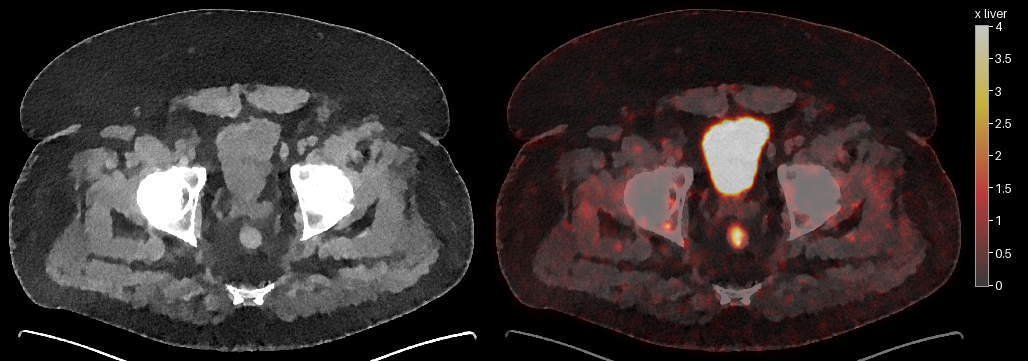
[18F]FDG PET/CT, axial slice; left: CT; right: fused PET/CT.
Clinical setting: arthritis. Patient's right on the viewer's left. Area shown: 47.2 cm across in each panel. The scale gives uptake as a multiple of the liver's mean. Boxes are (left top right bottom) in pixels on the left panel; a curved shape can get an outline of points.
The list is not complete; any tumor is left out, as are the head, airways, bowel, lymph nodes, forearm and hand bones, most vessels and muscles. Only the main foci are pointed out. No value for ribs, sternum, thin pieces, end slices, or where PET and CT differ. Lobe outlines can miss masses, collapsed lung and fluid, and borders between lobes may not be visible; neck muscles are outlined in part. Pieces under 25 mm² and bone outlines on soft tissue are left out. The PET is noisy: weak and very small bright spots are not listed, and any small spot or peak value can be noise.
Pelvis.
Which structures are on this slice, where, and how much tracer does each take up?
The urinary bladder is at (217 119 279 198), peak above 4 times the liver's mean, the top of the scale. The left external iliac or femoral artery is at (308 136 316 144). Right external iliac or femoral artery: (174 140 184 150). Left external iliac or femoral vein at (297 140 306 153). Right external iliac or femoral vein: (185 145 195 158). Left gluteus maximus, outline 421,230 432,239 432,261 420,275 403,286 310,315 284,316 271,306 271,297 296,277 323,276 397,262 408,252, mean uptake 0.2 times the liver's. The right gluteus maximus is at (53 240 221 319), mean uptake 0.2 times the liver's. Left gluteus medius, (344 176 420 256), mean uptake 0.4 times the liver's. The right gluteus medius is at (82 187 132 255), mean uptake 0.5 times the liver's. The left gluteus minimus is at outline 371,168 377,173 372,202 367,212 350,224 348,217 361,202 362,188, mean uptake 0.4 times the liver's. Right gluteus minimus: outline 117,199 123,202 127,213 134,220 143,222 149,227 149,232 142,232 130,222 117,216 114,209. Left iliopsoas (310 133 363 164): mean uptake 0.3 times the liver's. Right iliopsoas (136 137 176 164): mean uptake 0.4 times the liver's. Left ilium and acetabulum (291 164 353 240): mean uptake 0.3 times the liver's. Right hip bone around the acetabulum (149 167 205 246): mean uptake 0.5 times the liver's. The sacrum is at (228 287 271 304). Left femur, (317 170 354 211), mean uptake 0.1 times the liver's. Right femur, (136 169 182 218), mean uptake 0.2 times the liver's.
There is also increased uptake at (244 226 256 245) (peak above 4 times the liver's mean, the top of the scale).